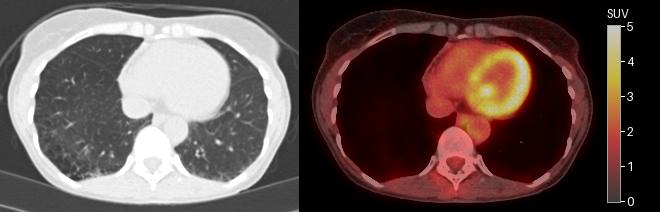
PET/CT with FDG, axial slice (lung window); CT on the left, PET fused with CT on the right.
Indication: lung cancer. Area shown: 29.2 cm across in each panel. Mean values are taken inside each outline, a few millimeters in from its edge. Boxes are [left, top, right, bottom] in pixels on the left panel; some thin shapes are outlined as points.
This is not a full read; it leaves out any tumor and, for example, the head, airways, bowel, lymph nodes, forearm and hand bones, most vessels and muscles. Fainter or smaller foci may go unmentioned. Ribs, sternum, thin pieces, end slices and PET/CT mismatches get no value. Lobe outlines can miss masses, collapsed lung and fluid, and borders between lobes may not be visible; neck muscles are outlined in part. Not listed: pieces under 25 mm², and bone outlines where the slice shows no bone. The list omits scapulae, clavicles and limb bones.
The slice passes through the chest.
Left lower lobe [175, 75, 267, 181]: SUVmean about 0.4. Right lower lobe [33, 54, 152, 181]: SUVmean about 0.4. Right middle lobe [58, 34, 143, 74]: SUVmean about 0.2. Left upper lobe at outline 202,39 217,39 231,46 260,74 250,74 230,84 232,72 227,59. The myocardium is at outline 202,48 215,49 226,59 229,85 212,110 184,114 167,104 165,86 181,63, SUVmean about 3.2. Right atrium at [122, 75, 146, 94]. Left ventricle [175, 54, 223, 107]: SUVmean about 2.9. Right ventricle [135, 42, 201, 94]: SUVmean about 2.1. Aorta, [164, 117, 187, 142], SUVmean about 2.1. Inferior vena cava, [122, 97, 151, 118], SUVmean about 1.8. Left deep back muscles [158, 179, 211, 198]: SUVmean about 0.9. Right deep back muscles, [108, 176, 149, 196], SUVmean about 1.2. The vertebrae (parts of two levels) are at [134, 128, 172, 170] and [136, 171, 167, 189]. The right ribs are at [67, 28, 92, 44] and [36, 60, 46, 73] and [31, 83, 37, 96] and [28, 106, 34, 122] and [33, 134, 41, 156] and [116, 157, 133, 175] and [59, 172, 78, 185]. Left ribs: [224, 39, 246, 54] and [259, 66, 268, 78] and [265, 86, 271, 98] and [269, 109, 272, 122] and [261, 137, 268, 156] and [171, 156, 189, 175] and [225, 172, 246, 187].